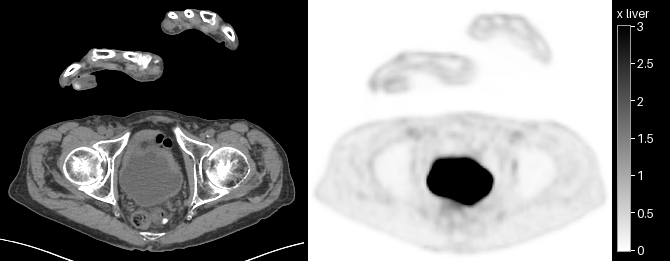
18F-FDG PET/CT, axial view; CT on the left, PET in inverted gray scale on the right.
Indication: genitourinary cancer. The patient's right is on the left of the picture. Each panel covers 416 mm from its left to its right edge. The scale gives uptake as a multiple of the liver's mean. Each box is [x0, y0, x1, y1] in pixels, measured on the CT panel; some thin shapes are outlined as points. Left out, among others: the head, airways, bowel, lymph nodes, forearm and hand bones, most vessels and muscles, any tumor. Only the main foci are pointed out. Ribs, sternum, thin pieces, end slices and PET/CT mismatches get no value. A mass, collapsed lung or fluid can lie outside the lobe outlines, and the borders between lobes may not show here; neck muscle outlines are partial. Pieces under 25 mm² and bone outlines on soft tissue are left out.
The slice passes through the pelvis.
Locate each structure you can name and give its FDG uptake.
Urinary bladder, [120, 148, 182, 199], peak over 3 x liver, where the scale ends. Left femoral artery at [206, 128, 214, 136]. The right femoral artery is at [97, 126, 105, 133]. Left femoral vein: [200, 133, 206, 138]. Right femoral vein: [105, 130, 112, 136]. Left gluteus maximus, outline 261,199 269,202 262,208 237,217 235,220 186,239 172,238 181,226 218,207, mean uptake 0.2 times the liver's. Right gluteus maximus outline 39,196 93,207 115,218 131,230 137,239 131,242 76,221 44,205 39,201: mean uptake 0.2 times the liver's. The left gluteus medius is at [254, 184, 268, 199] and [269, 167, 272, 174]. Right gluteus medius, [29, 147, 58, 195], mean uptake 0.3 times the liver's. Left gluteus minimus at outline 258,157 260,159 260,163 262,164 262,175 255,185 245,190 245,187 253,179 258,169. Right gluteus minimus outline 52,144 54,144 53,165 77,192 66,189 52,178 45,163 45,154: mean uptake 0.3 times the liver's. Left iliopsoas, [216, 130, 240, 144], mean uptake 0.3 times the liver's. Right iliopsoas, [67, 125, 98, 142], mean uptake 0.3 times the liver's. Left hip bone around the acetabulum outline 175,127 178,127 187,137 212,147 211,152 201,159 201,175 206,180 210,179 221,184 228,192 192,209 191,202 195,193 193,161 178,143 173,130: mean uptake 0.3 times the liver's. The right hip bone around the acetabulum is at outline 129,132 127,143 113,160 112,194 115,204 97,199 79,189 79,183 94,180 101,169 106,168 105,161 101,160 93,146 100,141 110,141, mean uptake 0.3 times the liver's. Sacrum: [141, 233, 163, 238]. Left femur, [206, 147, 249, 189], mean uptake 0.1 times the liver's. Right femur [63, 147, 103, 185]: mean uptake 0.1 times the liver's.
Increased uptake in or close to the urinary bladder lies at [119, 157, 184, 205]; peak over 3 x liver, where the scale ends.